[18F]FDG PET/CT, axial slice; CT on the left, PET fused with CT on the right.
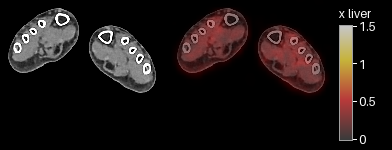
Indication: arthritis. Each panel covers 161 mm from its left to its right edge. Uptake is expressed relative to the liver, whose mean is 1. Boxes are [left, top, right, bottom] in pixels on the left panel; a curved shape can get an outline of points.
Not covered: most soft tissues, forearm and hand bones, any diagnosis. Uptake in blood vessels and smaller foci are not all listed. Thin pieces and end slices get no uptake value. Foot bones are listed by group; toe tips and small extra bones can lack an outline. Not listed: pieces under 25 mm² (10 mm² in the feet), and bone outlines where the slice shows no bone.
Ankle or foot level.
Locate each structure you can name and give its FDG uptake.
Structures:
Left metatarsal bones: [129, 46, 151, 74] and [98, 30, 112, 43] and [121, 36, 129, 45]
Right metatarsal bones: [14, 20, 45, 52] and [55, 12, 69, 25]